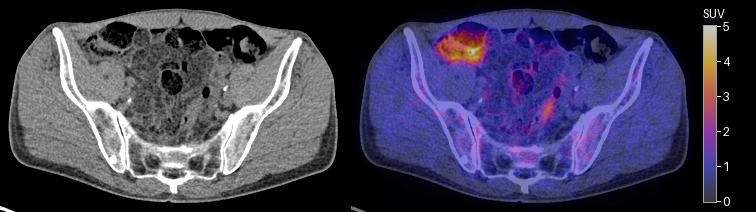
PET/CT with FDG, axial view; CT on the left, PET fused with CT on the right.
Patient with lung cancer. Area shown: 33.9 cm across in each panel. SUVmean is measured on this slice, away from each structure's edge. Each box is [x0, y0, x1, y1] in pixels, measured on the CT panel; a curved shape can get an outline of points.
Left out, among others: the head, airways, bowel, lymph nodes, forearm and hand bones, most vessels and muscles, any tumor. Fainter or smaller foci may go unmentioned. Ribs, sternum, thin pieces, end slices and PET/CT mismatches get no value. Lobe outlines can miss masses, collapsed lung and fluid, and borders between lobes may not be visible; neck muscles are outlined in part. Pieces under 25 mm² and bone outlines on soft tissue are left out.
Pelvis.
Left iliac artery at [223, 79, 228, 91]. Right iliac artery: [126, 76, 134, 85]. Left iliac vein: [222, 92, 231, 105]. The right iliac vein is at [122, 86, 130, 97]. Left deep back muscles: [185, 181, 207, 194]. Right deep back muscles, [137, 178, 167, 192], SUVmean 0.6. The left gluteus maximus is at outline 306,143 314,144 314,152 304,162 268,172 242,185 223,186 226,180 252,161 281,155, SUVmean 0.7. The right gluteus maximus is at outline 26,132 90,153 121,175 128,188 100,179 70,163 35,154 26,145, SUVmean 0.6. Left gluteus medius, outline 315,63 324,66 328,81 327,105 321,126 311,134 252,154 252,147 275,119 299,102, SUVmean 0.8. The right gluteus medius is at [20, 55, 94, 148], SUVmean 0.9. The left gluteus minimus is at outline 300,50 310,53 313,59 301,95 287,111 269,120 271,112 288,95 292,67, SUVmean 0.9. The right gluteus minimus is at outline 48,41 53,44 60,86 80,115 61,105 46,86 41,55, SUVmean 1.0. The left iliopsoas is at [228, 41, 288, 105], SUVmean 0.8. The right iliopsoas is at [71, 44, 122, 100], SUVmean 0.9. Left ilium outline 297,38 301,43 291,66 287,95 262,119 241,163 225,174 223,152 231,134 232,116 243,107 262,102 274,86 280,64 292,41: SUVmean 1.2. Right ilium, outline 55,27 67,44 77,88 89,98 107,103 116,112 117,125 124,140 121,171 115,171 109,165 98,146 88,116 61,85 60,52 52,32, SUVmean 1.2. Sacrum outline 118,115 124,116 140,140 158,147 193,147 207,143 231,118 221,171 213,179 188,179 177,185 174,192 156,177 132,175 126,168 126,141: SUVmean 1.1.
There is also increased uptake at [116, 47, 126, 58] (peak SUV 4.7 in this picture), outside the named organs.